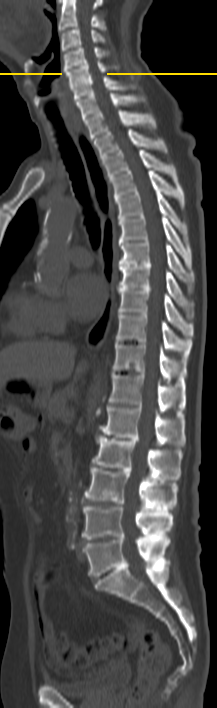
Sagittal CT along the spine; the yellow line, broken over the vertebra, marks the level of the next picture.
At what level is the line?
Level: C5.
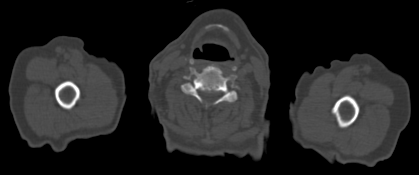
CT, axial slice, bone window.
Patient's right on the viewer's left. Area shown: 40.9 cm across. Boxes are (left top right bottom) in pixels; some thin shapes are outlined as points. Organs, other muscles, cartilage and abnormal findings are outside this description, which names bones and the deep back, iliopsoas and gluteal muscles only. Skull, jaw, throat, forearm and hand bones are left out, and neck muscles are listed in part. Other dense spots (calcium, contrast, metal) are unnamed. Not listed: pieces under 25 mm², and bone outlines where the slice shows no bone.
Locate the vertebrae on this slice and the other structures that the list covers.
Anatomy:
- C5 vertebra: (181 67 236 104)
- Left humerus: (332 95 358 128)
- Right humerus: (55 80 80 109)
- Left deep back muscles (part): (215 113 227 126)